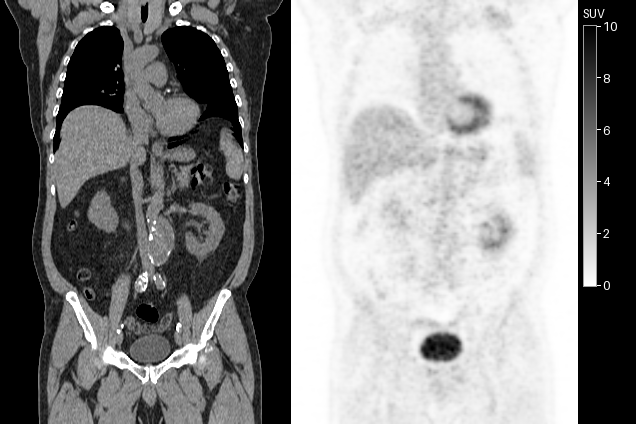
18F-FDG PET/CT, coronal slice; CT on the left, PET in inverted gray scale on the right.
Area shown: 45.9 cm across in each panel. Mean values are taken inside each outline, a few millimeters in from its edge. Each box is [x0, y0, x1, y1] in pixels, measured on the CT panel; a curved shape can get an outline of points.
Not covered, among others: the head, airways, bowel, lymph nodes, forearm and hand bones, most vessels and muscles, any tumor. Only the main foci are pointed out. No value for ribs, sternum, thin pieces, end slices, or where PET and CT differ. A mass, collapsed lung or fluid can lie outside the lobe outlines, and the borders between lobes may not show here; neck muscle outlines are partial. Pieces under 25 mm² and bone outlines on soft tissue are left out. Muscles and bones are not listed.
The plane lies in the middle of the trunk.
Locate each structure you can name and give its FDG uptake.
[{"structure": "left adrenal", "location": "[171, 178, 181, 192]"}, {"structure": "bladder", "location": "[130, 334, 169, 361]", "uptake": "peak above the display maximum of SUV 10"}, {"structure": "left kidney", "location": "[185, 203, 224, 254]", "uptake": "mean SUV 2.8"}, {"structure": "right kidney", "location": "[88, 191, 117, 232]"}, {"structure": "liver", "location": "[53, 114, 132, 207] and [138, 148, 145, 164]", "uptake": "mean SUV 2.4"}, {"structure": "lower lobe of the left lung", "location": "outline 227,98 233,98 236,105 242,145 235,138 234,126 229,119 224,117 205,117 200,119 206,112 207,103 211,99 and [168, 139, 181, 147]", "uptake": "mean SUV 0.4"}, {"structure": "lower lobe of the right lung", "location": "outline 77,98 97,99 98,101 111,103 115,107 121,107 121,112 115,112 99,104 80,104 72,108 65,114 59,124 57,129 57,140 59,142 53,149 53,137 60,103 62,99", "uptake": "mean SUV 0.6"}, {"structure": "middle lobe of the right lung", "location": "[62, 83, 123, 106]", "uptake": "mean SUV 0.5"}, {"structure": "upper lobe of the left lung", "location": "[161, 26, 232, 104]", "uptake": "mean SUV 0.4"}, {"structure": "upper lobe of the right lung", "location": "[65, 26, 123, 85]", "uptake": "mean SUV 0.4"}, {"structure": "pancreas", "location": "[177, 169, 188, 185]", "uptake": "mean SUV 1.8"}, {"structure": "spleen", "location": "[219, 129, 243, 179]", "uptake": "mean SUV 1.7"}, {"structure": "stomach with its contents", "location": "[165, 146, 195, 160]", "uptake": "mean SUV 2.3"}, {"structure": "left lobe of the thyroid", "location": "[146, 0, 160, 31]", "uptake": "mean SUV 1.5"}, {"structure": "right lobe of the thyroid", "location": "[129, 0, 140, 23]", "uptake": "mean SUV 1.4"}, {"structure": "heart muscle", "location": "outline 176,94 188,96 196,101 199,109 198,119 195,125 184,134 166,136 157,127 157,120 163,128 175,131 176,129 184,128 189,123 193,113 192,107 184,100 166,100", "uptake": "mean SUV 4.5"}, {"structure": "left atrium", "location": "[154, 111, 160, 117]"}, {"structure": "right atrium", "location": "[124, 94, 151, 130]", "uptake": "mean SUV 1.7"}, {"structure": "left ventricle", "location": "[155, 101, 192, 130]", "uptake": "mean SUV 3.4"}, {"structure": "aorta", "location": "[146, 176, 173, 262] and [132, 45, 159, 108]", "uptake": "mean SUV 1.8"}, {"structure": "left iliac artery", "location": "[154, 272, 164, 288] and [176, 323, 181, 331]", "uptake": "mean SUV 1.8"}, {"structure": "right iliac artery", "location": "[135, 272, 147, 292] and [116, 325, 121, 333]", "uptake": "mean SUV 1.6"}, {"structure": "left external iliac or femoral vein", "location": "[174, 332, 181, 344]"}, {"structure": "left common iliac vein", "location": "[149, 270, 151, 279]"}, {"structure": "right external iliac or femoral vein", "location": "[116, 332, 123, 344]"}, {"structure": "IVC", "location": "[130, 126, 149, 264]", "uptake": "mean SUV 1.5"}, {"structure": "pulmonary artery", "location": "[143, 62, 165, 85]", "uptake": "mean SUV 1.6"}]
On PET there is increased uptake at [194, 240, 209, 247] and [210, 227, 215, 234], in or next to the left kidney (highest among them: SUV up to 5.4 here).